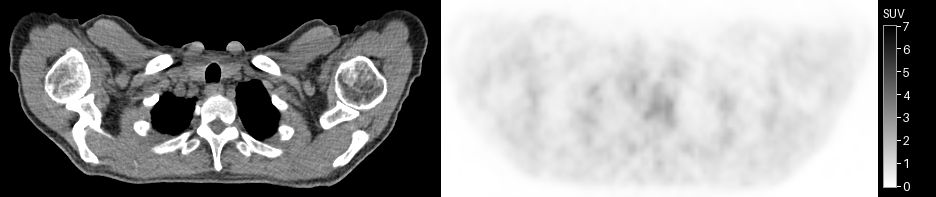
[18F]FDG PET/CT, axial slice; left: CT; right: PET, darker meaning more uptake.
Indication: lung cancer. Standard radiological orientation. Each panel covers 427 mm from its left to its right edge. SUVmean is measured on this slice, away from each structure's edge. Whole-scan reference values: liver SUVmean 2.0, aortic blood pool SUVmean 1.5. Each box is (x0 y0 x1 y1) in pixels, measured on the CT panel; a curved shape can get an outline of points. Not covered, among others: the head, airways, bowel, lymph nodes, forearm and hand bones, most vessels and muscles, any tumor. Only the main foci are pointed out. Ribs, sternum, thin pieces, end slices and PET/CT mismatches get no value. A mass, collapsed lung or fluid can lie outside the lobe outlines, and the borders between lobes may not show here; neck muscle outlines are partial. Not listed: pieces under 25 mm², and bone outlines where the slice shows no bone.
The slice passes through the thoracic inlet.
On this slice:
Upper lobe of the left lung: (236 80 277 138); mean SUV 0.5, well below the liver
Upper lobe of the right lung: (152 94 194 133); mean SUV 0.8, below the liver
Left lobe of the thyroid: (211 59 236 78)
Right lobe of the thyroid: (189 60 210 80)
Left paraspinal muscles: (222 146 248 169); mean SUV 0.9
Right paraspinal muscles: (184 143 211 169); mean SUV 0.8
Left clavicle: (252 56 281 75); mean SUV 0.6
Right clavicle: (144 55 172 74); mean SUV 0.5
Left humerus: (335 55 386 110); mean SUV 0.7
Right humerus: (44 49 90 105); mean SUV 0.8
Left scapula: (320 100 359 128) and (334 131 369 166); mean SUV 1.0
Right scapula: (66 92 101 162); mean SUV 1.1
Vertebrae (parts of two levels): (198 97 237 170) and (182 139 198 153) and (236 142 249 155); mean SUV 2.0
Right ribs: (144 96 158 105) and (135 122 149 135) and outline 191,131 192,133 181,146 166,152 156,152 156,146 163,145 169,140 176,139
Left ribs: (272 96 286 110) and (279 126 292 139) and outline 240,131 270,148 278,149 280,153 269,156 256,152 246,142